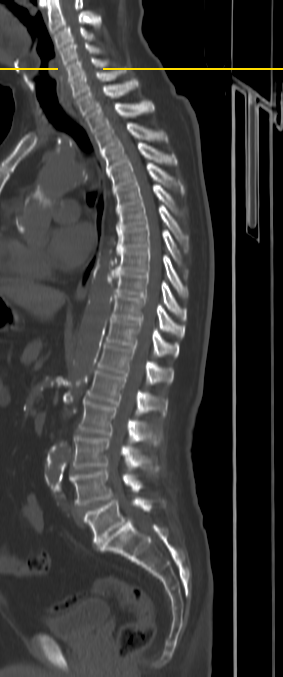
The yellow line on this side view shows where the following axial slice lies.
The slice is at C5.
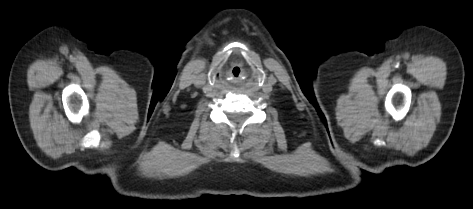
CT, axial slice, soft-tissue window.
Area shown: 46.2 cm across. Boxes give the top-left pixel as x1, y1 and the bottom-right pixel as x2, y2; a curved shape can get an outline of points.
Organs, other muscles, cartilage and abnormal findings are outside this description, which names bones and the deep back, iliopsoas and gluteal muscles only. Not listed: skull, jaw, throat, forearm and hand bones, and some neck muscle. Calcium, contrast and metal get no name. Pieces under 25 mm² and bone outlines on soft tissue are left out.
| Structure | Location |
|---|---|
| C5 vertebra | outline 228,93 244,95 253,101 259,99 253,104 255,108 265,105 262,109 264,119 247,123 240,132 241,126 253,114 250,110 214,111 233,126 236,132 232,140 231,126 224,121 212,120 213,109 209,106 214,100 224,99 |
| left humerus | x1=386 y1=83 x2=410 y2=119 |
| right humerus | x1=62 y1=83 x2=87 y2=121 |
| right scapula | x1=83 y1=131 x2=99 y2=146 |
| left deep back muscles (part) | x1=244 y1=131 x2=261 y2=150 |
| right deep back muscles (part) | x1=209 y1=141 x2=216 y2=146 |